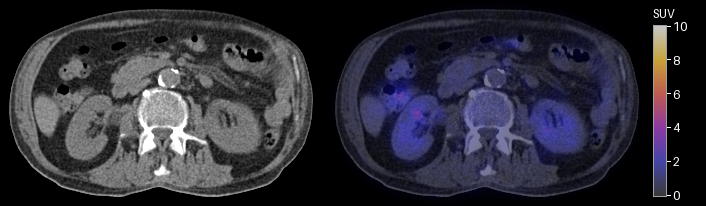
FDG PET/CT, transverse slice; left: CT; right: fused PET/CT.
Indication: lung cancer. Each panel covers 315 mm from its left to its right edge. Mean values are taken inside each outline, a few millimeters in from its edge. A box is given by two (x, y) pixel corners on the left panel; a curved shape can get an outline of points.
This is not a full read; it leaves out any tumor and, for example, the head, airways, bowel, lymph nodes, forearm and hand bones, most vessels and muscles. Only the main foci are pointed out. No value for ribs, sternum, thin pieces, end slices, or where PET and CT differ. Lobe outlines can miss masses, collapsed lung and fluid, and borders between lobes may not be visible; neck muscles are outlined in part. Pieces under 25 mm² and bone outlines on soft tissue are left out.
Abdomen.
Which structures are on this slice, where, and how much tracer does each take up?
Left kidney (206, 99)-(259, 152): SUVmean 1.6. Right kidney, (66, 95)-(111, 158), SUVmean 1.7. Liver, (33, 95)-(59, 135), SUVmean 0.9. The pancreas is at (123, 56)-(157, 77), SUVmean 0.8. Aorta (158, 68)-(179, 86): SUVmean 0.8. Inferior vena cava at (129, 79)-(148, 94). Left deep back muscles (170, 147)-(225, 184): SUVmean 0.5. The right deep back muscles are at (95, 152)-(156, 186), SUVmean 0.5. The left psoas is at (190, 104)-(205, 134), SUVmean 0.7. Right psoas (120, 104)-(134, 132): SUVmean 0.5. The vertebrae (parts of two levels) are at (138, 90)-(205, 154) and (146, 139)-(154, 149) and (170, 142)-(177, 149) and (155, 167)-(168, 174), SUVmean 1.0.